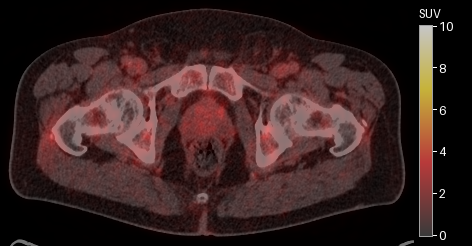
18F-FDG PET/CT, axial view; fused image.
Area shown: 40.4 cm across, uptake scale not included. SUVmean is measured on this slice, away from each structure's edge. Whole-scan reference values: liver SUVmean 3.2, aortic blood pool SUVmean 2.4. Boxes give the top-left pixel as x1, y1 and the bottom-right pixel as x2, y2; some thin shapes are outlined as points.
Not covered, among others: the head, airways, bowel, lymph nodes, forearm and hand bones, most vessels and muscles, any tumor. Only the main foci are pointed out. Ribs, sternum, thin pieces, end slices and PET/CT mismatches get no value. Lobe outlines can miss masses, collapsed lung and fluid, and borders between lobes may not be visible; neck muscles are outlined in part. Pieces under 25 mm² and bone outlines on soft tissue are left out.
Pelvic level.
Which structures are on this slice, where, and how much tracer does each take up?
Left femoral artery at x1=288 y1=62 x2=298 y2=72. The right femoral artery is at x1=122 y1=56 x2=130 y2=64. The left femoral vein is at x1=273 y1=64 x2=287 y2=76. Right femoral vein: x1=129 y1=57 x2=145 y2=72. Left gluteus maximus, x1=223 y1=156 x2=366 y2=217, SUVmean 0.7. Right gluteus maximus x1=43 y1=154 x2=178 y2=213: SUVmean 0.8. Left iliopsoas x1=297 y1=70 x2=329 y2=101: SUVmean 1.0. The right iliopsoas is at x1=88 y1=62 x2=121 y2=90, SUVmean 0.9. Left acetabulum and ischium x1=256 y1=117 x2=292 y2=167: SUVmean 1.7. Left pubic bone, x1=210 y1=67 x2=249 y2=100, SUVmean 1.7. The right acetabulum, ischium and pubic bone are at outline 199,64 205,71 204,89 193,90 179,98 173,95 169,86 156,91 153,107 156,116 155,155 152,163 145,163 117,137 142,119 147,121 150,118 150,97 143,90 169,79 186,65, SUVmean 1.7. Coccyx or lowest sacrum at x1=196 y1=193 x2=207 y2=201. Left femur x1=270 y1=93 x2=364 y2=156: SUVmean 1.0. The right femur is at x1=52 y1=88 x2=143 y2=155, SUVmean 1.1.